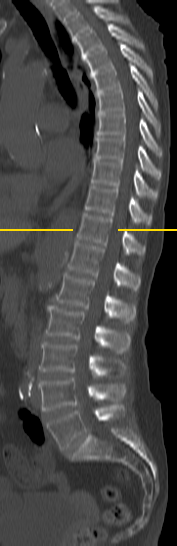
The yellow line on this side view shows where the following axial slice lies.
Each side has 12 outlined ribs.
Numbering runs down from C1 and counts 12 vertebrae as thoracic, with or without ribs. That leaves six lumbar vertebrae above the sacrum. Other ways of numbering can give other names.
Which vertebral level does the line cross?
The line crosses the T12 vertebral body.
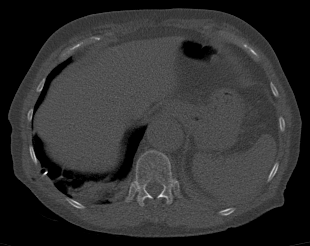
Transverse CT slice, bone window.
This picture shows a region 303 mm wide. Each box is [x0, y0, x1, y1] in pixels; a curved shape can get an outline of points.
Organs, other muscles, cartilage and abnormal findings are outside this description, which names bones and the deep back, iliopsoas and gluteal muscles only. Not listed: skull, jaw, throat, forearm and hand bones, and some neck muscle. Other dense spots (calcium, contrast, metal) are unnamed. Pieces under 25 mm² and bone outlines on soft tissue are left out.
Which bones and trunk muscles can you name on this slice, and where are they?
T12: [135, 150, 173, 205]. Left rib 8: [271, 81, 278, 96]. Left rib 9 at [279, 117, 284, 129]. Left rib 10 at [268, 163, 278, 180]. Left rib 11 at [220, 207, 234, 214]. Left rib 12 at [173, 181, 179, 194]. The right rib 8 is at [37, 78, 44, 91]. The right rib 9 is at [28, 109, 31, 120]. The right rib 10 is at [29, 146, 36, 162]. The right rib 11 is at [66, 198, 82, 208]. The right rib 12 is at [126, 183, 137, 200]. Left paraspinal muscles at [160, 201, 213, 225]. The right paraspinal muscles are at [95, 204, 151, 223].